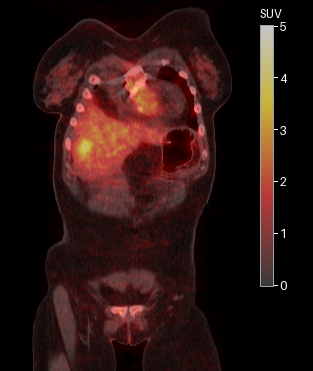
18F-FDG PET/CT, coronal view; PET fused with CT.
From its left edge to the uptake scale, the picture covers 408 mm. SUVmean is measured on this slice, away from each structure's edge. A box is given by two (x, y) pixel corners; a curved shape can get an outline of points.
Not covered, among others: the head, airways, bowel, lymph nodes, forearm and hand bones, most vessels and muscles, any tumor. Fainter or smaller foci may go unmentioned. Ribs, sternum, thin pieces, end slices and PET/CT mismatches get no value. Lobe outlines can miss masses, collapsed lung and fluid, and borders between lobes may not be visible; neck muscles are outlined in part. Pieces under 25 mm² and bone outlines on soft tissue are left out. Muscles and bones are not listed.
The plane lies in the front part of the trunk.
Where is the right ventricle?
At (145, 92)-(156, 111).
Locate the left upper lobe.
Outline (166, 67) (185, 82) (188, 93) (177, 81) (167, 80) (159, 76) (162, 69) and (188, 101)-(195, 126).
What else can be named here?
Liver: (71, 107)-(168, 179) and (98, 184)-(118, 209); SUVmean 2.1
Stomach: (162, 127)-(194, 168); SUVmean 0.7